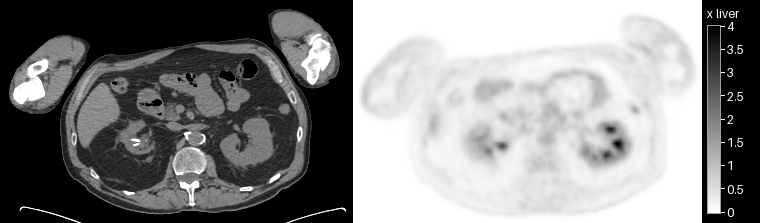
[18F]FDG PET/CT, axial view; CT on the left, PET in inverted gray scale on the right.
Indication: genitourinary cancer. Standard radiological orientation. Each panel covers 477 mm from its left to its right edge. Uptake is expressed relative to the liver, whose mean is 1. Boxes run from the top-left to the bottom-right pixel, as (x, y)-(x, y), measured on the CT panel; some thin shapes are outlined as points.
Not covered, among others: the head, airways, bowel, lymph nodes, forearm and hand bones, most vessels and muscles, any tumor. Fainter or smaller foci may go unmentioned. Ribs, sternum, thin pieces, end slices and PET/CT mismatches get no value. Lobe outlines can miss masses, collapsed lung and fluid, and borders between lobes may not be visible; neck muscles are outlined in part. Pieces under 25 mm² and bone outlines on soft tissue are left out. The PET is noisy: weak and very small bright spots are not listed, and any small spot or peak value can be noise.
Abdominal level.
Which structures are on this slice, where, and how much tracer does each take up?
[{"structure": "left kidney", "location": "(220, 118)-(273, 165)", "uptake": "mean uptake 1.8 times the liver's"}, {"structure": "right kidney", "location": "(120, 120)-(153, 154)", "uptake": "mean uptake 1.3 times the liver's"}, {"structure": "liver", "location": "(77, 84)-(119, 146)"}, {"structure": "pancreas", "location": "(165, 105)-(178, 120)", "uptake": "mean uptake 0.8 times the liver's"}, {"structure": "aorta", "location": "(187, 131)-(202, 144)", "uptake": "mean uptake 1.1 times the liver's"}, {"structure": "inferior vena cava", "location": "(167, 122)-(181, 130)"}, {"structure": "left deep back muscles", "location": "(196, 185)-(241, 206)", "uptake": "mean uptake 0.4 times the liver's"}, {"structure": "right deep back muscles", "location": "(137, 189)-(187, 206)", "uptake": "mean uptake 0.4 times the liver's"}, {"structure": "left psoas", "location": "(209, 162)-(213, 174)"}, {"structure": "right psoas", "location": "(167, 167)-(170, 176)"}, {"structure": "left humerus", "location": "(302, 37)-(329, 83)", "uptake": "mean uptake 0.3 times the liver's"}, {"structure": "right humerus", "location": "(28, 93)-(41, 100)"}, {"structure": "vertebra", "location": "(173, 148)-(205, 174) and outline (194, 181) (198, 182) (198, 186) (194, 187) (192, 190) (193, 205) (190, 205) (188, 190) (185, 187) (181, 187) (179, 183) (181, 182) (189, 185)", "uptake": "mean uptake 0.7 times the liver's"}, {"structure": "right ribs", "location": "(72, 133)-(76, 144) and (91, 170)-(98, 178) and (124, 190)-(134, 194)"}, {"structure": "left ribs", "location": "(289, 92)-(295, 103) and (297, 128)-(301, 141) and (269, 174)-(279, 183) and (239, 187)-(252, 190)"}]
On PET there is increased uptake at (249, 151)-(259, 159), (251, 125)-(262, 133) and (259, 138)-(271, 151), in or next to the left kidney (brightest of these: peak above 4 times the liver's mean, the top of the scale). On PET there is increased uptake at (145, 143)-(152, 148), in or next to the right kidney (peak uptake 2.7 times the liver's mean).